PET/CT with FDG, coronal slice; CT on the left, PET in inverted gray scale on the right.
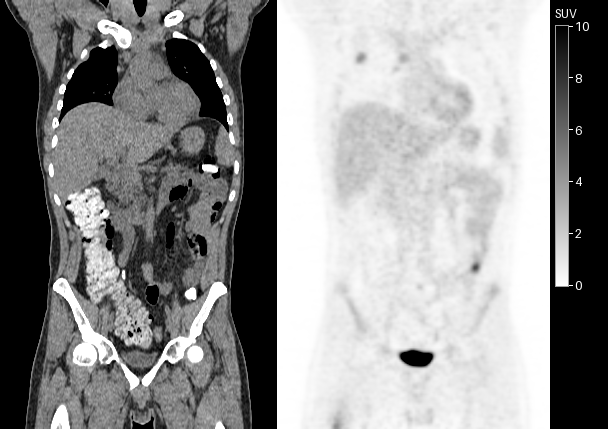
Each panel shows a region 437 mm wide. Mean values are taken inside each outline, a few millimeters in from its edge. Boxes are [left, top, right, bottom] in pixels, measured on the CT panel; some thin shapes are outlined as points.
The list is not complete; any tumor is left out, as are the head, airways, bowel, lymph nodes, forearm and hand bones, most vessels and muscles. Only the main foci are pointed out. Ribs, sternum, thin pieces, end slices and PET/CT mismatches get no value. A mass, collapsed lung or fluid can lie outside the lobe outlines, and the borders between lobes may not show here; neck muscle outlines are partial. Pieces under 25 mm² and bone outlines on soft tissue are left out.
The plane lies in the middle of the trunk.
| Structure | Location | Uptake |
|---|---|---|
| bladder | [121, 350, 156, 368] | peak above the display maximum of SUV 10 |
| gallbladder | [94, 167, 106, 179] | mean SUV 1.7 |
| liver | [52, 103, 174, 201] | mean SUV 2.2 |
| lower lobe of the left lung | [199, 109, 226, 128] | - |
| lower lobe of the right lung | outline 69,101 89,102 82,102 81,104 73,106 69,110 65,111 64,115 58,121 60,119 60,112 62,111 63,103 68,103 | - |
| middle lobe of the right lung | [63, 79, 116, 104] | mean SUV 0.6 |
| upper lobe of the left lung | [166, 37, 224, 111] | mean SUV 0.5 |
| upper lobe of the right lung | [72, 47, 116, 80] | mean SUV 0.5 |
| pancreas | [116, 172, 140, 199] and [166, 165, 184, 173] | mean SUV 1.6 |
| spleen | [215, 131, 231, 164] | mean SUV 1.8 |
| stomach with its contents | [179, 127, 203, 154] | mean SUV 2.1 |
| left lobe of the thyroid | [140, 0, 154, 23] | mean SUV 1.0 |
| right lobe of the thyroid | [126, 0, 139, 23] | mean SUV 1.0 |
| heart muscle | outline 165,82 182,82 186,84 198,99 198,110 184,123 160,121 152,110 153,105 166,118 177,120 192,108 191,97 182,87 162,89 160,86 | mean SUV 2.0 |
| right atrium | [113, 79, 150, 117] | mean SUV 1.3 |
| left ventricle | [151, 88, 191, 119] | mean SUV 2.1 |
| aorta | [129, 51, 153, 91] and [144, 197, 154, 243] | mean SUV 1.5 |
| left iliac artery | [164, 303, 170, 314] | - |
| right iliac artery | [110, 311, 113, 317] | - |
| left iliac vein | [165, 317, 168, 329] | - |
| right iliac vein | [107, 318, 113, 331] | - |
| IVC | [128, 208, 135, 214] | - |
| portal or splenic vein | [107, 157, 123, 171] and [162, 167, 167, 169] | - |
| pulmonary artery | [149, 64, 165, 78] | mean SUV 1.5 |
| left gluteus medius | [215, 311, 229, 338] | mean SUV 0.8 |
| right gluteus medius | [46, 305, 61, 347] | mean SUV 0.8 |
| left gluteus minimus | [206, 300, 221, 344] | mean SUV 0.8 |
| right gluteus minimus | [58, 296, 73, 336] | mean SUV 0.8 |
| left iliopsoas muscle | [168, 292, 208, 334] and [192, 358, 210, 387] | mean SUV 1.0 |
| right iliopsoas muscle | [74, 290, 106, 332] and [72, 371, 86, 387] | mean SUV 0.8 |
| left pelvic bone | outline 215,281 220,281 226,291 213,300 208,314 201,324 200,331 194,338 190,338 187,341 182,350 182,357 178,361 171,362 164,359 159,363 150,383 145,387 142,383 142,378 157,364 169,341 178,335 186,337 189,334 192,322 207,301 211,285 | mean SUV 1.6 |
| right iliac bone, acetabulum and superior pubic ramus | outline 58,277 64,277 92,331 100,333 111,343 115,350 117,361 114,359 109,362 101,362 98,348 83,340 70,303 61,293 53,289 | mean SUV 1.5 |
| right pubis | [122, 365, 137, 389] | mean SUV 1.2 |
| left clavicle | [165, 9, 182, 25] | mean SUV 0.8 |
| right clavicle | [97, 21, 130, 48] | mean SUV 1.3 |
| left femur | [186, 345, 202, 362] and [214, 422, 223, 428] | - |
| right femur | [73, 341, 96, 366] and [51, 405, 68, 428] | mean SUV 0.9 away from the focus |
| right ribs | [98, 41, 106, 48] and [81, 49, 86, 57] and [67, 69, 72, 78] and [58, 84, 64, 93] and [57, 101, 62, 110] and [52, 118, 57, 128] and [52, 135, 56, 145] and [48, 163, 52, 175] and [54, 193, 59, 203] | - |
| left ribs | [173, 32, 186, 38] and [199, 43, 204, 51] and [210, 60, 215, 68] and [216, 79, 221, 87] and [223, 96, 229, 104] and [227, 114, 231, 125] and [230, 133, 233, 141] and [235, 159, 238, 171] and [230, 189, 234, 199] | - |
Focal uptake in the right femur, at [57, 425, 61, 428]: SUV up to 4.4 here. There is a focus of increased uptake in the chest, right of the midline, next to a right rib and the upper lobe of the right lung (SUV up to 4.3 here), at [80, 54, 87, 61].
There is increased uptake outside the named organs at [194, 262, 201, 271] (SUV up to 7.1 here).